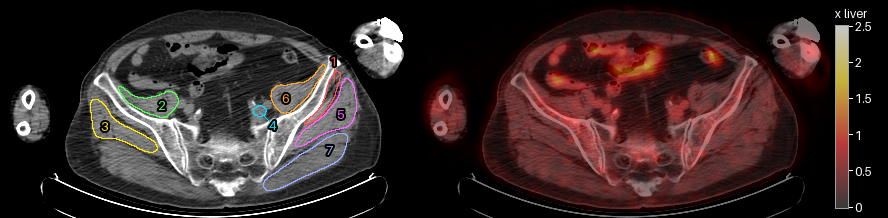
FDG PET/CT, axial slice; left: CT; right: fused PET/CT.
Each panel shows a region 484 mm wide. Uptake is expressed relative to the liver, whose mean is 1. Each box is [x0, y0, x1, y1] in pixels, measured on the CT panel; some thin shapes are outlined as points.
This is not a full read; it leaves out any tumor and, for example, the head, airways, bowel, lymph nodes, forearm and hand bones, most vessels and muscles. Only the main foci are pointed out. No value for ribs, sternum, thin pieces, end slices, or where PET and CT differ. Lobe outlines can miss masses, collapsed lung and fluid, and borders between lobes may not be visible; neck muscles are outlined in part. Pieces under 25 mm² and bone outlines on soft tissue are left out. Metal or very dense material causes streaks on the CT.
Pelvis.
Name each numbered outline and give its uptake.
1: left gluteus minimus
2: right iliopsoas, mean uptake 0.5 times the liver's
3: right gluteus medius, mean uptake 0.4 times the liver's
4: left iliac vein
5: left gluteus medius, mean uptake 0.4 times the liver's
6: left iliopsoas, mean uptake 0.3 times the liver's
7: left gluteus maximus, mean uptake 0.3 times the liver's
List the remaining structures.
Left iliac artery: [263, 100, 271, 108]
Right iliac artery: [177, 100, 184, 107]
Right iliac vein: [184, 104, 193, 113]
Right gluteus maximus: [99, 142, 193, 196]; mean uptake 0.3 times the liver's
Right gluteus minimus: outline 99,92 103,93 122,112 146,130 116,117
Left ilium: outline 329,57 335,58 339,65 327,82 319,107 299,124 279,161 270,168 267,147 272,121 294,112 312,95 327,68; mean uptake 0.5 times the liver's
Right ilium: outline 101,73 107,74 125,101 138,111 152,118 174,121 173,126 184,157 183,169 179,171 173,166 149,127 123,113 94,84 94,80; mean uptake 0.6 times the liver's
Sacrum: [175, 121, 272, 195]; mean uptake 0.4 times the liver's